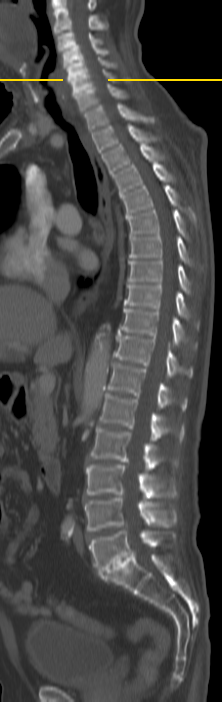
Sagittal CT along the spine; the yellow line, broken over the vertebra, marks the level of the next picture.
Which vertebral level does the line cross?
The slice is at C6.
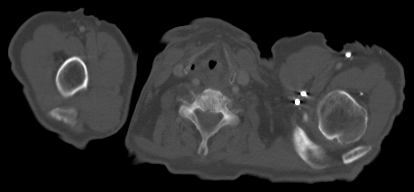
Transverse CT slice, bone window.
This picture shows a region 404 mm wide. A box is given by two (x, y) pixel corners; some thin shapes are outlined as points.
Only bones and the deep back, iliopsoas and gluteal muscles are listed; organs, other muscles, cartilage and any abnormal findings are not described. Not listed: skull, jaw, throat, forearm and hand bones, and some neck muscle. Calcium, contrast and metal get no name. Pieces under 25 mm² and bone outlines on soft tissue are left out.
[{"structure": "part of C5", "location": "(203, 89)-(218, 93)"}, {"structure": "C6 vertebra", "location": "outline (191, 91) (196, 95) (221, 92) (230, 100) (225, 104) (228, 111) (241, 109) (235, 114) (238, 123) (226, 123) (207, 138) (205, 154) (204, 150) (199, 153) (202, 134) (196, 124) (179, 113) (180, 106) (185, 103) (179, 98) (188, 104) (196, 100)"}, {"structure": "left clavicle", "location": "(292, 126)-(324, 167)"}, {"structure": "left humerus", "location": "(316, 89)-(367, 145)"}, {"structure": "right humerus", "location": "(55, 55)-(88, 98)"}, {"structure": "left scapula", "location": "(342, 145)-(370, 163) and (303, 113)-(307, 121)"}, {"structure": "right scapula", "location": "(49, 106)-(75, 125)"}, {"structure": "left deep back muscles (part)", "location": "(211, 131)-(239, 154)"}, {"structure": "right deep back muscles (part)", "location": "(168, 131)-(192, 148)"}]